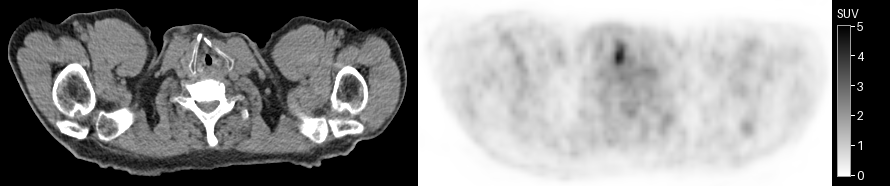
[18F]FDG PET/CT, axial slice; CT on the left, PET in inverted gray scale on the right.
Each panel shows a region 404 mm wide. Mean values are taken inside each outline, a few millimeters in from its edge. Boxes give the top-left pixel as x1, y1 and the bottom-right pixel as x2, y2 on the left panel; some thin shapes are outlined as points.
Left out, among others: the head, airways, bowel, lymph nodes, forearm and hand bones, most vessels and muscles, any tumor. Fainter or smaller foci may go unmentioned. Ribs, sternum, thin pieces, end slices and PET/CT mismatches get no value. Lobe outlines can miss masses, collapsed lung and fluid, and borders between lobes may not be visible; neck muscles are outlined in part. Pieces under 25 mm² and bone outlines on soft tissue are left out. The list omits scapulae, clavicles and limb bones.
Lower neck.
Outlined structures:
- Left paraspinal muscles (part): x1=219 y1=118 x2=242 y2=146; mean SUV 1.2
- Right paraspinal muscles (part): x1=173 y1=118 x2=201 y2=146; mean SUV 1.1
- Vertebrae (parts of three levels): x1=182 y1=80 x2=218 y2=96 and outline 220,85 224,86 225,98 244,97 237,99 213,123 211,131 216,142 211,145 205,123 196,112 171,100 180,95 191,98 188,88 207,97 209,91 and x1=242 y1=109 x2=247 y2=118
A focus of increased uptake lies in the lower neck, near the midline, in front of the spine, at x1=196 y1=44 x2=207 y2=66; SUV up to 4.5 here.